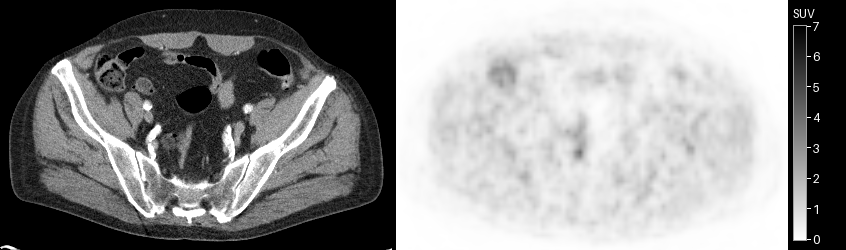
FDG PET/CT, axial view; CT on the left, PET in inverted gray scale on the right.
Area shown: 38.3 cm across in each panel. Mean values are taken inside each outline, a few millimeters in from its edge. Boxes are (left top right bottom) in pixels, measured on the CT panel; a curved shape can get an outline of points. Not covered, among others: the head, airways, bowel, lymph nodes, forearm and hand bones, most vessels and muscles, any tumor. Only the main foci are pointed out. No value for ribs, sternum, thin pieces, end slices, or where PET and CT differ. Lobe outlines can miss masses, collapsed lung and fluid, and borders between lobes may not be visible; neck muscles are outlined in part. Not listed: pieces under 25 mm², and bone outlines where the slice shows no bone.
Pelvis.
On this slice:
Left iliac artery: (243 103 252 112)
Right iliac artery: (143 100 151 109)
Left iliac vein: (233 120 245 135)
Right iliac vein: (143 110 152 122)
Left deep back muscles: (200 217 214 226)
Right deep back muscles: (161 213 182 224)
Left gluteus maximus: outline 338,177 346,177 351,184 342,195 281,213 256,226 237,226 241,217 273,194 312,180; SUVmean about 0.8
Right gluteus maximus: (41 167 136 221); SUVmean about 0.8
Left gluteus medius: outline 346,105 356,119 353,162 337,172 300,176 270,186 270,180 287,163 319,147 334,135 340,111; SUVmean about 1.1
Right gluteus medius: outline 43,91 48,93 52,113 63,132 99,154 114,173 112,181 90,175 75,162 50,158 40,152 35,141 35,107 38,94; SUVmean about 1.0
Left gluteus minimus: outline 330,93 339,94 343,106 325,138 286,158 287,151 296,147 317,126 324,100; SUVmean about 1.0
Right gluteus minimus: outline 53,80 62,88 75,121 99,147 76,138 64,126 53,101; SUVmean about 1.1
Left iliopsoas: (250 77 319 144); SUVmean about 1.0
Right iliopsoas: (80 79 140 136); SUVmean about 0.9
Left ilium: outline 327,76 334,80 334,89 323,100 305,138 277,159 256,195 239,213 221,221 232,209 238,185 249,166 247,159 250,154 276,139 290,126 304,102; SUVmean about 1.2
Right ilium: outline 64,59 71,65 72,75 82,91 89,113 134,151 151,215 146,216 133,206 106,148 76,121 66,88 52,72 56,63; SUVmean about 1.2
Sacrum: (137 154 248 223); SUVmean about 0.8